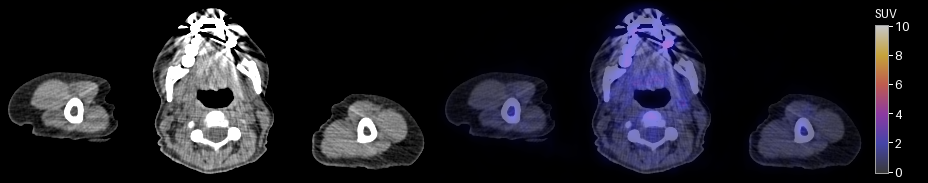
18F-FDG PET/CT, axial view; left: CT; right: fused PET/CT.
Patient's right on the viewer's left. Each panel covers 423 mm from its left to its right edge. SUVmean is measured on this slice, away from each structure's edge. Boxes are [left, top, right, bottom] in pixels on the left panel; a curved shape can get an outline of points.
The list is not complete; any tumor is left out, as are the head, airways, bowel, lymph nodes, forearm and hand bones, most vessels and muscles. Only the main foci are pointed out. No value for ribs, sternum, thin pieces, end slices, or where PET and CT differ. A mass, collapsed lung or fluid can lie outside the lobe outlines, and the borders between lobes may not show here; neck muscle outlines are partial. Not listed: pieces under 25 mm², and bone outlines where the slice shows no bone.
Level of the upper cervical spine.
On this slice:
- Left humerus: [358, 117, 376, 142]; mean SUV 1.5
- Right humerus: [64, 98, 83, 123]; mean SUV 1.6
- Cervical vertebrae (parts of two levels): [207, 111, 222, 124] and [228, 127, 239, 140] and [191, 130, 201, 140] and [194, 135, 207, 144] and [208, 139, 226, 149]
There is a focus of increased uptake at the level of the upper neck, over 4 cm in front of the spine (SUV up to 3.3 here), at [224, 40, 235, 49].